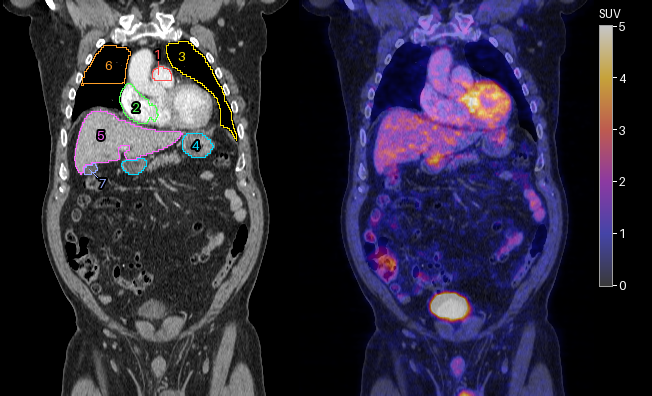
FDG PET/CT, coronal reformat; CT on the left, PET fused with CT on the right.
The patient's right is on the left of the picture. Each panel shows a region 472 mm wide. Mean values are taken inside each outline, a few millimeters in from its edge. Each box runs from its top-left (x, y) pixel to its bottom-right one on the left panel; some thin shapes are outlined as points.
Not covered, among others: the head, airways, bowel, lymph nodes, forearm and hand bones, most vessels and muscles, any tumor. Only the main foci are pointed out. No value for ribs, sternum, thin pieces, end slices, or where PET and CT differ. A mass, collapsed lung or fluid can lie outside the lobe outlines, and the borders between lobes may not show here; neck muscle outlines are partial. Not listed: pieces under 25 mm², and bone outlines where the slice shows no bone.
The plane lies in the front part of the trunk.
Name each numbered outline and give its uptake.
1: pulmonary artery, SUVmean about 1.5
2: right atrium, SUVmean about 1.7
3: left upper lobe, SUVmean about 0.5
4: stomach, SUVmean about 1.5
5: liver, SUVmean about 2.0
6: right upper lobe, SUVmean about 0.5
7: gallbladder, SUVmean about 1.5
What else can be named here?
Urinary bladder: (141, 302) to (162, 318); peak over SUV 5, where the scale ends
Right middle lobe: (72, 83) to (124, 119); SUVmean about 0.5
Pancreas: (147, 154) to (179, 170); SUVmean about 1.1
Myocardium: (161, 81) to (212, 128); SUVmean about 2.7
Left ventricle: (176, 88) to (207, 123); SUVmean about 3.0
Right ventricle: (148, 99) to (169, 127); SUVmean about 2.3
Right ventricular outflow tract at its junction with the pulmonary artery: (158, 79) to (172, 87)
Aorta: (129, 51) to (163, 97); SUVmean about 1.7
Portal and splenic vein: (119, 146) to (128, 151)
Left clavicle: (156, 13) to (172, 29); SUVmean about 1.3
Right clavicle: (120, 15) to (132, 29); SUVmean about 1.5
Sternum: (126, 23) to (163, 38)
Right ribs: (110, 32) to (114, 38) and (97, 39) to (104, 48) and (86, 54) to (91, 63) and (76, 73) to (81, 82) and (68, 88) to (74, 98) and (65, 105) to (71, 117) and (61, 129) to (66, 145) and (59, 165) to (64, 175)
Left ribs: (178, 32) to (180, 37) and (190, 38) to (197, 46) and (206, 53) to (212, 63) and (215, 68) to (221, 78) and (223, 84) to (228, 95) and (231, 101) to (237, 112) and (238, 124) to (242, 138) and (236, 154) to (243, 170)
On PET there is increased uptake at (131, 293) to (168, 318), in or next to the urinary bladder (peak over SUV 5, where the scale ends).